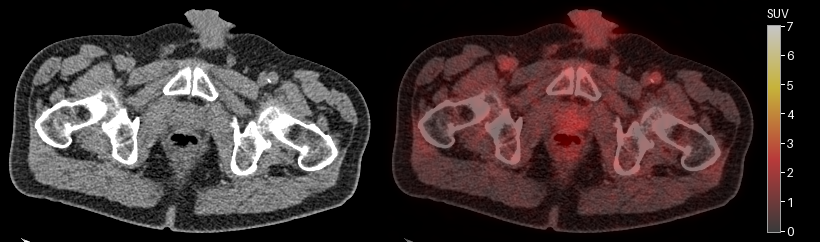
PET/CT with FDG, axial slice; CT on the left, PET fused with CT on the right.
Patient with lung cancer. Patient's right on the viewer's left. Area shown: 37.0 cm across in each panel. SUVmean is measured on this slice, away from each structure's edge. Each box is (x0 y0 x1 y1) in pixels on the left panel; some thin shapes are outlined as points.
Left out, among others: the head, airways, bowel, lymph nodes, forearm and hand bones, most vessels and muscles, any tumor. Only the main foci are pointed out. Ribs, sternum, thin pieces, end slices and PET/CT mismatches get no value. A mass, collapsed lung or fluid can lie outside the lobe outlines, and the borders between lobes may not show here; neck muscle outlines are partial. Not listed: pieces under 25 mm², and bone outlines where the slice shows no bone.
Pelvic level.
| Structure | Location | Uptake |
|---|---|---|
| left femoral artery | (268 72 278 83) | - |
| right femoral artery | (114 55 124 65) | - |
| left femoral vein | (257 73 267 83) | - |
| left gluteus maximus | (197 175 330 214) | mean SUV 0.7 |
| right gluteus maximus | (33 147 156 206) | mean SUV 0.6 |
| left iliopsoas muscle | (279 83 309 116) | mean SUV 0.9 |
| right iliopsoas muscle | (79 64 113 88) | mean SUV 1.0 |
| left ischium | (231 123 270 176) | mean SUV 0.9 |
| left body of the pubic bone | (193 66 216 100) | mean SUV 1.3 |
| right ischium | (104 115 138 163) | mean SUV 0.9 |
| right pubis | (164 67 190 96) | mean SUV 1.3 |
| left femur | (257 106 337 170) | mean SUV 0.7 |
| right femur | (35 92 117 147) | mean SUV 0.6 |